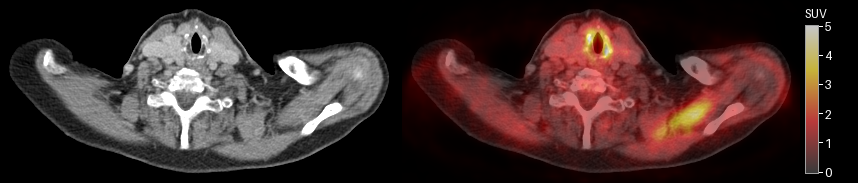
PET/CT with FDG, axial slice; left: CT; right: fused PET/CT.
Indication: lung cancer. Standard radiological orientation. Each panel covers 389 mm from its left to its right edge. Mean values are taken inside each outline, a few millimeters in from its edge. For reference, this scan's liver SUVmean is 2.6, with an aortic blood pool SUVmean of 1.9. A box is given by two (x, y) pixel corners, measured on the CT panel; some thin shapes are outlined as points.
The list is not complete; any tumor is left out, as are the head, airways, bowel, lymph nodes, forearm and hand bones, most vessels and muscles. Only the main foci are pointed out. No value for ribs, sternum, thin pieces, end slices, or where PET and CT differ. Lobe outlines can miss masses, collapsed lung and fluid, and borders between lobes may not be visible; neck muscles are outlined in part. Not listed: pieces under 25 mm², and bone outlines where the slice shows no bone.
The slice passes through the thoracic inlet.
[{"structure": "left thyroid lobe", "location": "(210, 41)-(216, 59)"}, {"structure": "right thyroid lobe", "location": "(165, 35)-(183, 63)", "uptake": "SUVmean about 1.6, below the liver"}, {"structure": "left deep back muscles", "location": "(192, 115)-(218, 144)", "uptake": "SUVmean about 1.3"}, {"structure": "right deep back muscles", "location": "(148, 108)-(177, 139)", "uptake": "SUVmean about 0.9"}, {"structure": "left clavicle", "location": "(278, 57)-(318, 83)", "uptake": "SUVmean about 0.7"}, {"structure": "right clavicle", "location": "(44, 53)-(64, 71)"}, {"structure": "left humerus", "location": "(346, 64)-(363, 82)"}, {"structure": "left scapula", "location": "outline (331, 103) (339, 103) (342, 108) (321, 120) (309, 133) (303, 134) (304, 127) (326, 105)"}, {"structure": "vertebrae (parts of two levels)", "location": "(152, 68)-(215, 91) and outline (161, 94) (171, 94) (182, 111) (189, 111) (201, 97) (220, 100) (221, 110) (204, 108) (195, 114) (187, 123) (187, 147) (182, 148) (181, 115) (172, 104) (157, 107) (148, 104) (150, 95)", "uptake": "SUVmean about 1.5"}, {"structure": "left rib", "location": "(222, 98)-(231, 107)"}]
A focus of increased uptake lies in the lower neck, near the midline, next to the right thyroid lobe, at (184, 32)-(191, 45); peak over SUV 5, where the scale ends. There is a focus of increased uptake in the lower neck, left of the midline, next to the left thyroid lobe (peak over SUV 5, where the scale ends), at (201, 41)-(208, 56). Focal uptake at the level of the lower neck, 10 cm left of the midline, at (273, 107)-(300, 123): peak SUV 4.2 in this picture.